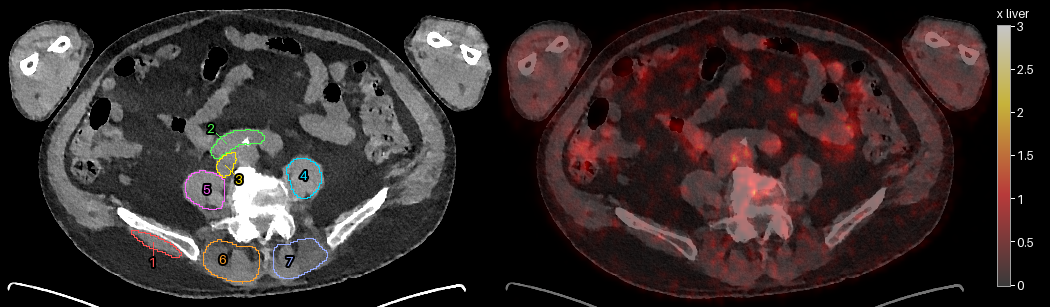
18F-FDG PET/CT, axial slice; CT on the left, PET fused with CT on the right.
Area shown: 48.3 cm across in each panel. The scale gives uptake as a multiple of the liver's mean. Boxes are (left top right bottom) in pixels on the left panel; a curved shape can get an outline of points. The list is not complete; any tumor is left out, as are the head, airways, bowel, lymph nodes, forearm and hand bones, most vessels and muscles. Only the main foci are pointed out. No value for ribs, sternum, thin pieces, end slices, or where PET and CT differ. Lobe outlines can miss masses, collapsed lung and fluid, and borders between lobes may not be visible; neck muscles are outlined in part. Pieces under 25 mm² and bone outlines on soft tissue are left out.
Lower abdomen, at the iliac crests.
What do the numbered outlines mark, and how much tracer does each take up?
1: right gluteus medius, mean uptake 0.1 times the liver's
2: right common iliac artery, mean uptake 0.3 times the liver's
3: right common iliac vein, mean uptake 0.4 times the liver's
4: left psoas, mean uptake 0.2 times the liver's
5: right psoas, mean uptake 0.2 times the liver's
6: right deep back muscles, mean uptake 0.3 times the liver's
7: left deep back muscles, mean uptake 0.2 times the liver's
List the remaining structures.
Left common iliac artery: (263 141 273 149)
Left common iliac vein: (236 152 242 161)
Left ilium: outline 385,185 389,185 389,189 384,201 341,243 331,248 327,238 334,226 361,209; mean uptake 0.3 times the liver's
Right ilium: outline 119,205 149,224 193,239 199,250 196,260 188,257 172,241 128,225 117,214; mean uptake 0.2 times the liver's
Vertebrae (parts of two levels): (234 167 276 209) and (211 204 295 241) and (276 227 287 237) and (240 229 255 241) and (263 249 269 258); mean uptake 0.4 times the liver's